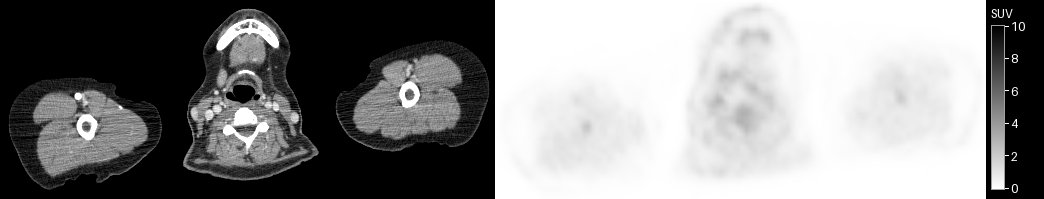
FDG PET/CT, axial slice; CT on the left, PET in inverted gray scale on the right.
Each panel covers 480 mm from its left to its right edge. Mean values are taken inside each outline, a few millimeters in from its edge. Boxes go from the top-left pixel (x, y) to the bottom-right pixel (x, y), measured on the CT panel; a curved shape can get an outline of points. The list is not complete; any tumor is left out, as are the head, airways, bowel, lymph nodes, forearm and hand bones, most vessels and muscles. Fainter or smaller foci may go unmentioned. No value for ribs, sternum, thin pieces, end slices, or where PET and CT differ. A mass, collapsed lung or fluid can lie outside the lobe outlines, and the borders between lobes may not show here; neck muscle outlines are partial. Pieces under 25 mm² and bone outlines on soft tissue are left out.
Level of the middle cervical spine.
Structures:
- Left humerus: (400, 81) to (419, 107); SUVmean 1.4
- Right humerus: (77, 114) to (96, 139); SUVmean 1.4
- Cervical vertebrae (parts of two levels): (234, 108) to (252, 124) and (223, 123) to (267, 147)